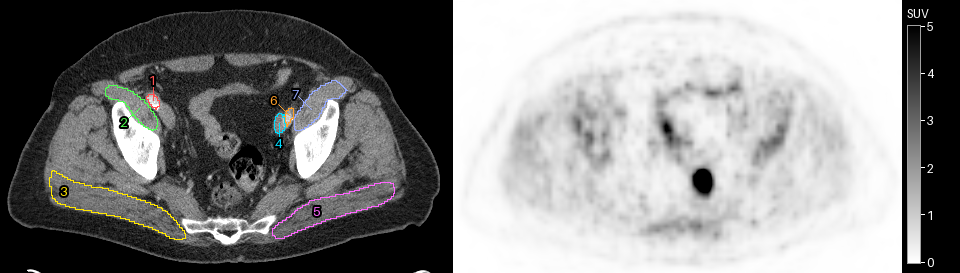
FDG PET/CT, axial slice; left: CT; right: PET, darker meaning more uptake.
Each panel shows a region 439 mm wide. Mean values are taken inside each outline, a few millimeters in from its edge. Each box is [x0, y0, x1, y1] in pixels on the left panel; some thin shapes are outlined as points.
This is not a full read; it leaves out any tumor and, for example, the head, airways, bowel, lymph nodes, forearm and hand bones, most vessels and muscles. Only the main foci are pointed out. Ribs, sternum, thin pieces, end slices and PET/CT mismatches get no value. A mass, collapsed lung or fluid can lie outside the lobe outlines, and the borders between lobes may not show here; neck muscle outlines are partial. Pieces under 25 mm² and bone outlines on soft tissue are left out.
The slice passes through the pelvis.
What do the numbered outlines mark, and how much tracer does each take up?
1: right external iliac artery
2: right iliopsoas, SUVmean about 1.4
3: right gluteus maximus, SUVmean about 0.7
4: left external iliac vein
5: left gluteus maximus, SUVmean about 0.6
6: left external iliac artery
7: left iliopsoas, SUVmean about 1.0
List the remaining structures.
Right iliac vein: [158, 103, 174, 127]
Left gluteus medius: [312, 108, 396, 193]; SUVmean about 0.8
Right gluteus medius: [51, 113, 107, 184]; SUVmean about 1.2
Left gluteus minimus: [326, 103, 359, 170]; SUVmean about 0.8
Right gluteus minimus: outline 94,107 102,113 108,139 127,162 130,173 115,169 89,144 88,114; SUVmean about 0.8
Left ilium: [294, 100, 338, 178]; SUVmean about 1.8
Right ilium: [112, 102, 159, 178]; SUVmean about 1.7
Sacrum: [183, 216, 274, 244]; SUVmean about 1.7
Further areas of uptake in the abdomen or pelvis: [240, 169, 259, 193] and [210, 123, 218, 133]; highest among them: peak over SUV 5, where the scale ends.